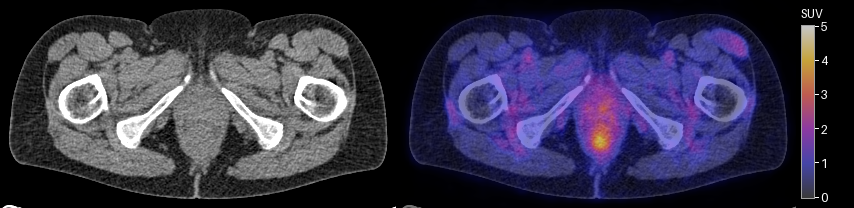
PET/CT with FDG, transverse slice; CT on the left, PET fused with CT on the right.
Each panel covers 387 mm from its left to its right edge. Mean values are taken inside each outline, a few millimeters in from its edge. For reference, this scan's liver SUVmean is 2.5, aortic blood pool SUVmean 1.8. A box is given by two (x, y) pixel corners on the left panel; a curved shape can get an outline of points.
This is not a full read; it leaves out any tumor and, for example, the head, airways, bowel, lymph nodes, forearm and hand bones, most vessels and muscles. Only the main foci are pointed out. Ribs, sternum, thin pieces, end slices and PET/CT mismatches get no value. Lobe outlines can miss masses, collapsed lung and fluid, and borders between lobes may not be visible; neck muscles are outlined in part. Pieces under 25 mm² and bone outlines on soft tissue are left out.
Pelvic level.
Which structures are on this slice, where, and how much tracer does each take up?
| Structure | Location | Uptake |
|---|---|---|
| left gluteus maximus | (232, 126)-(345, 179) | mean SUV 0.7 |
| right gluteus maximus | (52, 124)-(171, 174) | mean SUV 0.7 |
| left iliopsoas muscle | (283, 64)-(300, 83) | mean SUV 1.1 |
| right iliopsoas muscle | (101, 68)-(112, 82) | - |
| left ischiopubic ramus and ischium | outline (218, 88) (232, 92) (258, 117) (282, 124) (279, 142) (274, 147) (264, 148) (258, 134) | mean SUV 0.9 |
| right ischiopubic ramus and ischium | outline (178, 86) (183, 86) (182, 90) (146, 124) (137, 145) (126, 147) (116, 133) (119, 121) (146, 114) | mean SUV 1.0 |
| left femur | (294, 76)-(346, 121) | mean SUV 0.6 |
| right femur | (57, 74)-(108, 123) | mean SUV 0.7 |
There is increased uptake outside the named organs at (198, 137)-(202, 144) (SUV up to 4.2 here).